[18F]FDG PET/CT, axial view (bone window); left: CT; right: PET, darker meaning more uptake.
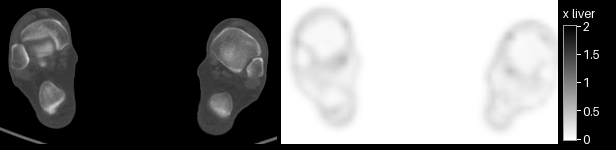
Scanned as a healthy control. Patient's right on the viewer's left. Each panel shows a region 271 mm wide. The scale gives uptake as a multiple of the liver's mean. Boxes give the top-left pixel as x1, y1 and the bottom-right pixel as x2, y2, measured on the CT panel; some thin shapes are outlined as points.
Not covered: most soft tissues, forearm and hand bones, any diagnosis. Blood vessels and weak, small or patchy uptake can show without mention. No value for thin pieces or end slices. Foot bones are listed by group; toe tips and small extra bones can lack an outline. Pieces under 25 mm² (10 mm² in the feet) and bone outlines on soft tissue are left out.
Ankle or foot level.
On this slice:
Left fibula: x1=245 y1=56 x2=263 y2=77; mean uptake 0.2 times the liver's
Right fibula: x1=11 y1=43 x2=30 y2=69; mean uptake 0.1 times the liver's
Left tibia: x1=212 y1=27 x2=260 y2=73; mean uptake 0.1 times the liver's
Right tibia: x1=20 y1=19 x2=67 y2=50; mean uptake 0.1 times the liver's
Left tarsal bones: x1=209 y1=93 x2=232 y2=118; mean uptake 0.2 times the liver's
Right tarsal bones: x1=39 y1=81 x2=64 y2=114 and x1=25 y1=36 x2=56 y2=65; mean uptake 0.1 times the liver's